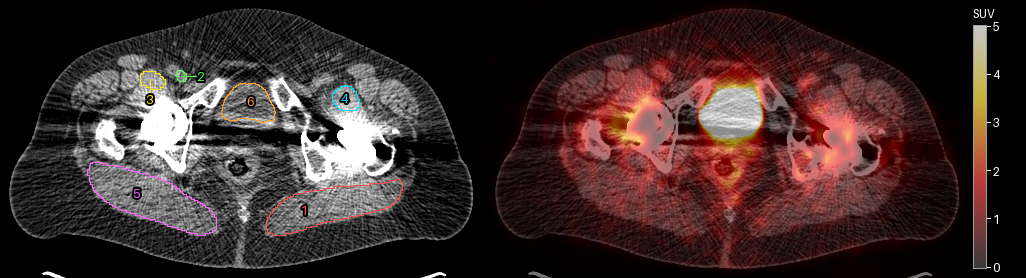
[18F]FDG PET/CT, transverse slice; CT on the left, PET fused with CT on the right.
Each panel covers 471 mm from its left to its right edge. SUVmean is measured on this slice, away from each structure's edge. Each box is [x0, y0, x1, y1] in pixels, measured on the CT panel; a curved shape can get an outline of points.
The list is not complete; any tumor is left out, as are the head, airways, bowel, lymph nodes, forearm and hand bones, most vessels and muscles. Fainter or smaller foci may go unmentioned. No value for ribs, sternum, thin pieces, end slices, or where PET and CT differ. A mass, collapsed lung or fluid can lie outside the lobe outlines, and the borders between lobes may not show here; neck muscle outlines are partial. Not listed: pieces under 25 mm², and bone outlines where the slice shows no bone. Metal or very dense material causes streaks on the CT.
Pelvis.
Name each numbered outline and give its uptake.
1: left gluteus maximus, SUVmean 0.7
2: right femoral vein
3: right iliopsoas, SUVmean 1.2
4: left iliopsoas, SUVmean 1.0
5: right gluteus maximus, SUVmean 0.8
6: urinary bladder, peak above SUV 5, the top of the scale
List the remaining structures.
Left femoral artery: [322, 74, 331, 83]
Right femoral artery: [167, 65, 177, 75]
Left femoral vein: [311, 77, 321, 87]
Left hip bone: [301, 128, 340, 182] and [267, 77, 302, 110]; SUVmean 1.3
Right hip bone: outline 217,77 228,79 225,92 216,105 203,105 192,110 185,169 175,172 146,147 153,140 171,133 177,125 175,110 156,102 153,96 163,91 177,103 196,94; SUVmean 1.0
Coccyx or lowest sacrum: [240, 213, 246, 221]
Left femur: [333, 128, 394, 175]; SUVmean 1.1
Right femur: [137, 104, 173, 139] and [95, 120, 123, 158]; SUVmean 1.2
Increased uptake in or close to the urinary bladder lies at [213, 88, 275, 137]; peak above SUV 5, the top of the scale.